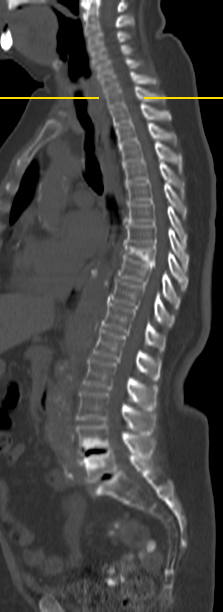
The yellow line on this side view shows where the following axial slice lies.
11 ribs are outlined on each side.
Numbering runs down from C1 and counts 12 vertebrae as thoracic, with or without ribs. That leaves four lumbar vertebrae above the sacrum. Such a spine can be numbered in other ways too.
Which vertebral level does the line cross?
The line runs through the body of C7.
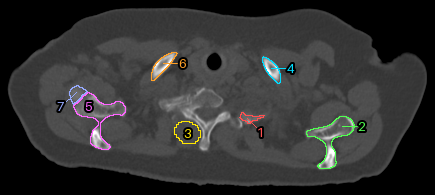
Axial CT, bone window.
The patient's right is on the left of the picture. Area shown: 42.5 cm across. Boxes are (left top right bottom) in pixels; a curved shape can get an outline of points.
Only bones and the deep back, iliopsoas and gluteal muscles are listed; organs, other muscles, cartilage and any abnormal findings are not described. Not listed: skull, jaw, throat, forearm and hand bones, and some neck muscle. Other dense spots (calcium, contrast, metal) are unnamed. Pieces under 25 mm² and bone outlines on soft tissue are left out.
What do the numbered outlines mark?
1: left 1st rib
2: left scapula
3: right deep back muscles
4: left clavicle
5: right scapula
6: right clavicle
7: right humerus
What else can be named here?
C7 vertebra: outline 201,89 212,90 223,99 220,106 201,106 193,110 202,121 209,122 222,112 229,113 231,118 213,125 207,149 199,148 201,127 192,118 171,109 186,104
Part of T1: (231 118 241 128)
Right 1st rib: (159 96 182 111)
Left deep back muscles: (213 125 238 148)